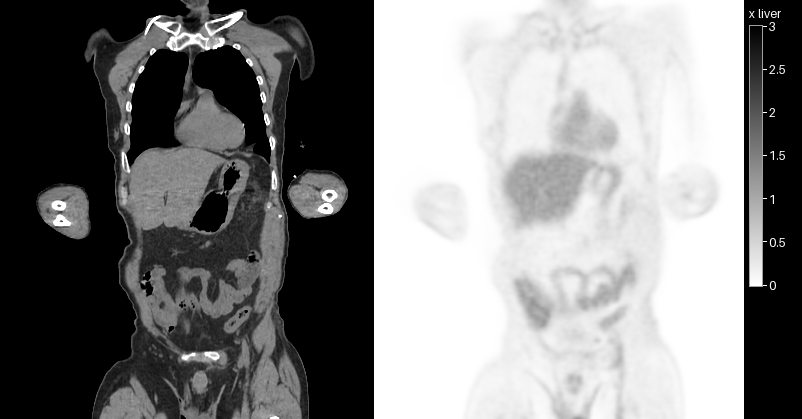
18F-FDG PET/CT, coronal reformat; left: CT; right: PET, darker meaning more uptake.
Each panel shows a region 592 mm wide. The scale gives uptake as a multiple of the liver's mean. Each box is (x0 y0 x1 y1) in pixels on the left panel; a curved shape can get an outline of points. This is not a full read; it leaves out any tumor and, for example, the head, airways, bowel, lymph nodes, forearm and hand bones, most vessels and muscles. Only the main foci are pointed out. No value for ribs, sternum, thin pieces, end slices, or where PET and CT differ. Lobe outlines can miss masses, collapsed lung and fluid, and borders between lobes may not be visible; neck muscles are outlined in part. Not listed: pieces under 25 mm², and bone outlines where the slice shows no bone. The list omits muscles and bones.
The plane lies in the front part of the trunk.
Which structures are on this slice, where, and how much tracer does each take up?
| Structure | Location | Uptake |
|---|---|---|
| liver | (129 149 224 229) | mean uptake on this slice 1.0 times the whole liver's mean |
| lower lobe of the left lung | (254 139 269 162) | - |
| lower lobe of the right lung | (129 152 137 162) | - |
| middle lobe of the right lung | (131 105 178 154) | about 0.1 x liver |
| upper lobe of the left lung | (192 48 264 146) | about 0.1 x liver |
| upper lobe of the right lung | (133 53 187 106) | about 0.1 x liver |
| stomach with its contents | (179 161 248 235) | about 0.4 x liver |
| heart muscle | (214 111 245 147) | - |
| right atrium | (176 104 184 115) | - |
| left ventricle | (221 117 241 144) | about 0.7 x liver |
| right ventricle | (178 94 225 150) | about 0.8 x liver |
| left femoral artery | (243 340 249 362) | - |
| left femoral vein | (239 356 242 361) | - |
| pulmonary artery | (199 88 212 96) | - |